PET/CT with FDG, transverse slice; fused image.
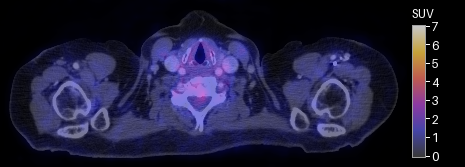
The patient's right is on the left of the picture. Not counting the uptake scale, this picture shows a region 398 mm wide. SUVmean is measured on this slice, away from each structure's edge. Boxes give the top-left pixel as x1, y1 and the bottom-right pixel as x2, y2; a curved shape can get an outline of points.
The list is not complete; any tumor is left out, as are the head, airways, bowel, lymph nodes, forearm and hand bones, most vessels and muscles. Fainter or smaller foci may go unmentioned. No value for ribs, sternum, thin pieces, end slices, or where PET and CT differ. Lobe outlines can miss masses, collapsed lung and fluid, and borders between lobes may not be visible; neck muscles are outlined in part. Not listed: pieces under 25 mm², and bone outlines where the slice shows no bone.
The slice passes through the middle of the neck.
The left thyroid lobe is at x1=218 y1=55 x2=222 y2=62. Left deep back muscles (part), x1=206 y1=108 x2=230 y2=127, SUVmean about 0.8. The right deep back muscles (part) are at x1=161 y1=107 x2=188 y2=127, SUVmean about 0.7. The left clavicle is at x1=291 y1=109 x2=309 y2=127. Right clavicle: x1=91 y1=109 x2=108 y2=127. Left humerus x1=312 y1=78 x2=349 y2=120: SUVmean about 0.5. Right humerus x1=53 y1=81 x2=90 y2=121: SUVmean about 0.8. Left scapula, x1=317 y1=119 x2=344 y2=136, SUVmean about 0.6. Right scapula at x1=59 y1=116 x2=88 y2=137. The cervical vertebrae (parts of two levels) are at x1=192 y1=76 x2=210 y2=83 and outline 211,78 216,81 214,92 225,91 225,100 206,112 200,131 199,126 195,129 197,119 192,113 185,106 172,103 174,95 171,91 184,92 178,89 178,82 206,87.